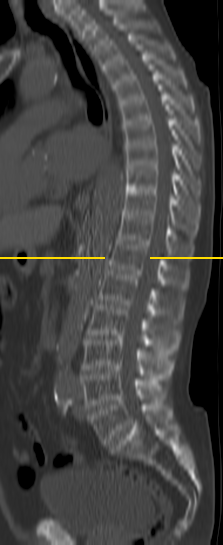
Sagittal CT along the spine; the yellow line, broken over the vertebra, marks the level of the next picture.
The line crosses the T12 vertebral body.
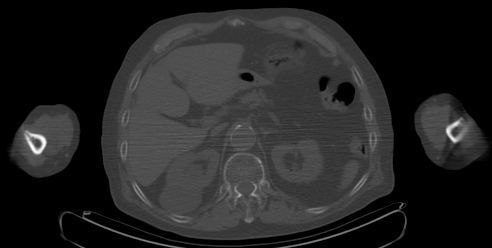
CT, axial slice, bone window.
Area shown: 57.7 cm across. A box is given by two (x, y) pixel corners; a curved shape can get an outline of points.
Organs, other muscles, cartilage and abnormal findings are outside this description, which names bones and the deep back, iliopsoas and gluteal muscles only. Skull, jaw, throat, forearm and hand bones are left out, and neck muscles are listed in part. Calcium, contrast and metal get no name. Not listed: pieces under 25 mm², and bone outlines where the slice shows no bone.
Part of T11 at (245, 208)-(252, 222). T12 at (224, 153)-(266, 209). Left rib 7: (352, 68)-(362, 86). Left rib 8 at (364, 106)-(371, 119). Left rib 9: (370, 133)-(376, 149). The left rib 10 is at (351, 174)-(367, 194). Left rib 11: (307, 207)-(326, 213). The right rib 7 is at (130, 77)-(138, 90). The right rib 8 is at (122, 110)-(129, 125). Right rib 9 at (121, 141)-(126, 159). Right rib 10 at (132, 182)-(149, 205). Right rib 11 at (170, 215)-(190, 222). Right rib 12: (214, 189)-(226, 202). The left humerus is at (445, 118)-(467, 143). Right humerus at (24, 130)-(46, 154). Left paraspinal muscles: (256, 201)-(302, 222). Right paraspinal muscles at (198, 204)-(242, 228).